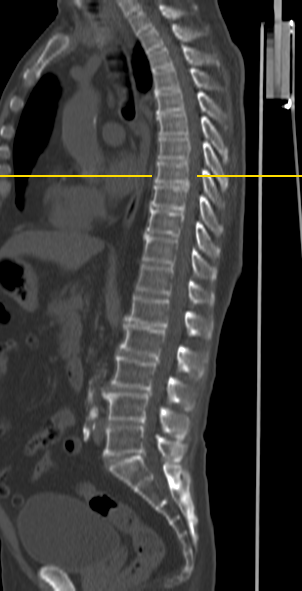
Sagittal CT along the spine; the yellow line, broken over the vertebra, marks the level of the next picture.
The slice is at T8.
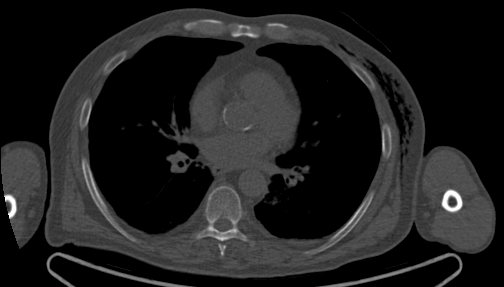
CT, axial slice, bone window.
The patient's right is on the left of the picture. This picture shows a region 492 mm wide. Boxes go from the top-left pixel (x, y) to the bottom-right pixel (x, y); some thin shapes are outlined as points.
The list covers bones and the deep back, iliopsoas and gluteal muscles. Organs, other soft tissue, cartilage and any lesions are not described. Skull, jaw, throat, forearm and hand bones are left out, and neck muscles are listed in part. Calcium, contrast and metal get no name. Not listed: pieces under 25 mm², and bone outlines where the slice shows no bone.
[{"structure": "part of T7", "location": "(218, 244) to (225, 255)"}, {"structure": "T8 vertebra", "location": "(191, 187) to (254, 246)"}, {"structure": "left 6th rib", "location": "(352, 65) to (374, 90)"}, {"structure": "left 7th rib", "location": "(381, 125) to (390, 159)"}, {"structure": "left 8th rib", "location": "outline (371, 193) (373, 195) (364, 213) (344, 236) (319, 252) (304, 253) (322, 247) (344, 228)"}, {"structure": "right 6th rib", "location": "(104, 53) to (125, 73)"}, {"structure": "right 7th rib", "location": "(80, 99) to (91, 129)"}, {"structure": "right 8th rib", "location": "outline (83, 159) (90, 168) (94, 186) (106, 210) (136, 241) (121, 233) (95, 203) (87, 187)"}, {"structure": "sternum", "location": "(229, 25) to (259, 37)"}, {"structure": "left humerus", "location": "(441, 188) to (462, 212)"}, {"structure": "right humerus", "location": "(5, 193) to (16, 217)"}, {"structure": "left deep back muscles", "location": "(228, 242) to (276, 263)"}, {"structure": "right deep back muscles", "location": "(169, 241) to (216, 260)"}]